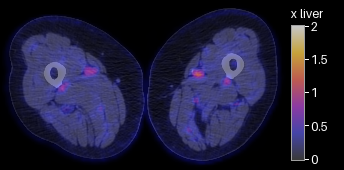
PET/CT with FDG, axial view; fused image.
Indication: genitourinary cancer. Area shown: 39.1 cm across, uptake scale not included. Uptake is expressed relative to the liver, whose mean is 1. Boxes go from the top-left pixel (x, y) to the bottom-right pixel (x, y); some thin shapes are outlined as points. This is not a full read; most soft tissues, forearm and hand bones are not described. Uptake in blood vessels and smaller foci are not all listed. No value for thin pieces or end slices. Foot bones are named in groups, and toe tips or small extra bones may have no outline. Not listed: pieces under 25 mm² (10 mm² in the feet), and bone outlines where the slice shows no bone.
Thigh level.
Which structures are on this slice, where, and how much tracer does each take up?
[{"structure": "left femur", "location": "(222, 53) to (243, 78)", "uptake": "mean uptake 0.2 times the liver's"}, {"structure": "right femur", "location": "(44, 62) to (65, 86)", "uptake": "mean uptake 0.2 times the liver's"}]